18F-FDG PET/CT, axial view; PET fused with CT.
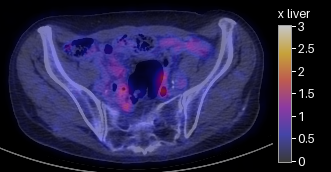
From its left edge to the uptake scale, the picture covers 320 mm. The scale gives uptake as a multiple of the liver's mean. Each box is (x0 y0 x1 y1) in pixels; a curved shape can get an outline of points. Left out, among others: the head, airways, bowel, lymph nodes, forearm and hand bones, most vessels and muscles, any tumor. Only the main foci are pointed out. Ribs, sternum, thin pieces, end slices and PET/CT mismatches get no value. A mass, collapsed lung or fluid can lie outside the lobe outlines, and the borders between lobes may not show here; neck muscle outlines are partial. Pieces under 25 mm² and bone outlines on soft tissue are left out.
The slice passes through the pelvis.
Left iliac artery at (175 72 180 79). Right iliac artery at (100 72 107 80). Left iliac vein: (176 78 186 88). The right iliac vein is at (94 80 103 90). Left deep back muscles at (162 149 167 152). Left gluteus maximus outline 234,105 237,106 237,112 228,126 194,144 186,145 202,126: mean uptake 0.2 times the liver's. Right gluteus maximus, outline 39,110 96,138 107,148 108,153 55,134 41,119, mean uptake 0.3 times the liver's. Left gluteus medius, outline 243,42 248,44 253,55 249,76 235,96 211,118 201,121 201,111 210,92 238,65, mean uptake 0.3 times the liver's. The right gluteus medius is at outline 24,51 40,80 76,109 80,117 78,121 38,105 27,94 18,72 18,58, mean uptake 0.3 times the liver's. The right gluteus minimus is at outline 35,39 39,40 45,69 66,95 47,83 37,71 32,59. Left iliopsoas (179 55 216 84): mean uptake 0.3 times the liver's. Right iliopsoas (58 52 99 85): mean uptake 0.4 times the liver's. Left ilium, outline 222,18 235,22 231,33 231,60 208,88 195,127 185,137 183,122 179,120 182,94 201,83 216,65 222,46 223,34 218,24, mean uptake 0.4 times the liver's. Right ilium, outline 43,26 50,28 53,48 62,69 99,101 103,118 101,137 84,120 69,93 48,73 44,62 43,41 38,31, mean uptake 0.5 times the liver's. Sacrum (102 95 181 153): mean uptake 0.4 times the liver's.